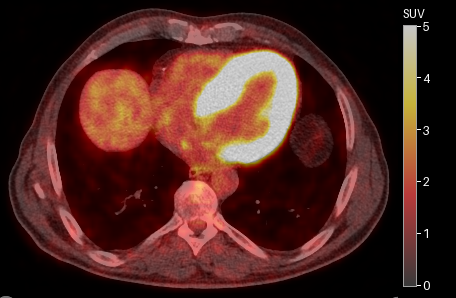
[18F]FDG PET/CT, axial slice; PET fused with CT.
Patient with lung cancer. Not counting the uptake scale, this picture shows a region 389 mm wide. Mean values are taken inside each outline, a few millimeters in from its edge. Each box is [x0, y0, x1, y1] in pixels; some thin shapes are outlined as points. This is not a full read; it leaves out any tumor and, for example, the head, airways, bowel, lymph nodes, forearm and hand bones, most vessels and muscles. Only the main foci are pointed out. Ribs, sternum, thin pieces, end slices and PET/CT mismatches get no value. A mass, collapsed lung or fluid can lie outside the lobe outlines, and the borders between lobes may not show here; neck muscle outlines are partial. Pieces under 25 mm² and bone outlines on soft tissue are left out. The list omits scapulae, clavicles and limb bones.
Lower chest and upper abdomen.
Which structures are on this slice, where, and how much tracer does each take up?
Structures:
Liver: [80, 70, 149, 149]; SUVmean about 2.4
Left lower lobe: [221, 93, 345, 249]; SUVmean about 0.5
Right lower lobe: [56, 75, 186, 250]; SUVmean about 0.6
Right middle lobe: [86, 40, 179, 73]; SUVmean about 0.4
Left upper lobe: [295, 59, 331, 100]
Myocardium: outline 263,53 279,54 293,67 297,81 296,103 285,130 271,146 256,155 238,158 230,155 230,151 262,141 283,112 289,92 289,77 283,65 272,59 258,64 228,100 206,113 203,124 198,110 230,76; over SUV 5, where the scale ends
Left atrium: [193, 127, 228, 158]; SUVmean about 2.6
Right atrium: [152, 79, 196, 147]; SUVmean about 2.0
Left ventricle: [204, 60, 288, 150]; SUVmean about 3.2
Right ventricle: [170, 50, 260, 110]; SUVmean about 3.4
Aorta: [212, 165, 239, 196]; SUVmean about 1.8
Inferior vena cava: [167, 141, 189, 152]
Left deep back muscles: [201, 241, 252, 272]; SUVmean about 0.9
Right deep back muscles: [143, 239, 189, 270]; SUVmean about 0.9
Sternum: [184, 25, 212, 44]
Vertebrae (parts of two levels): [183, 182, 217, 212] and [204, 219, 216, 233] and [180, 225, 191, 233] and [178, 231, 214, 253]
Right ribs: [84, 51, 97, 64] and [47, 144, 62, 195] and [61, 211, 82, 244] and [148, 213, 179, 244] and [92, 251, 123, 266]
Left ribs: [338, 91, 353, 149] and [335, 171, 356, 215] and outline 218,214 271,260 253,253 218,228 215,224 and outline 327,230 331,230 328,238 316,250 299,260 290,261 300,255 303,245